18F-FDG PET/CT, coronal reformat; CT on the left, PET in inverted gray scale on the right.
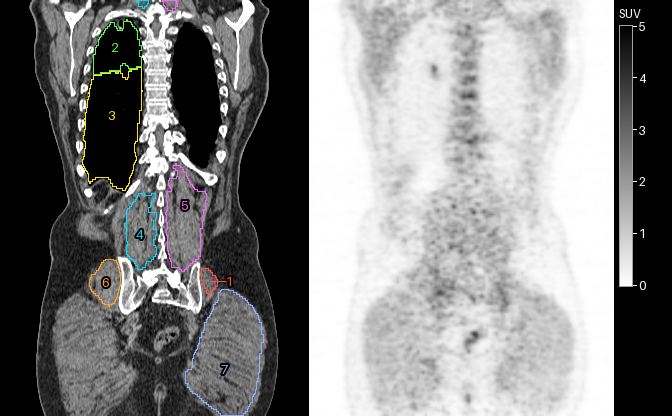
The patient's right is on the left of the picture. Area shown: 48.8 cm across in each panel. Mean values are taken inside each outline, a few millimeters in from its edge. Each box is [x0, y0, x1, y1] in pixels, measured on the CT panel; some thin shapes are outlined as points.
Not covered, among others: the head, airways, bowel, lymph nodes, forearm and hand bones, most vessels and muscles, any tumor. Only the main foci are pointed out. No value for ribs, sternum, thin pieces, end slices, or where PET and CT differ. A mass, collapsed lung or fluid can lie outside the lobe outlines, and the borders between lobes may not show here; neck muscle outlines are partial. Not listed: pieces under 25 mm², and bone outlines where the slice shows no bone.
The plane lies in the back part of the trunk.
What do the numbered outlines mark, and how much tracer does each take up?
1: left gluteus medius, SUVmean 0.9
2: right upper lobe, SUVmean 0.4
3: right lower lobe, SUVmean 0.4
4: right deep back muscles, SUVmean 1.4
5: left deep back muscles, SUVmean 1.3
6: right gluteus medius, SUVmean 1.2
7: left gluteus maximus, SUVmean 1.1
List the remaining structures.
Left lower lobe: [171, 54, 219, 164]; SUVmean 0.4
Left upper lobe: [174, 24, 210, 53]; SUVmean 0.4
Right gluteus maximus: [55, 294, 132, 415]; SUVmean 1.2
Left ilium: [187, 262, 200, 312]; SUVmean 2.0
Right ilium: [117, 257, 134, 314]; SUVmean 2.0
Sacrum: [152, 277, 188, 308] and [131, 275, 156, 308]; SUVmean 1.8
Left scapula: outline 242,0 249,0 253,10 238,32 238,72 234,87 237,39 233,28 228,25 226,19 233,22 239,20 243,8; SUVmean 1.4
Right scapula: outline 87,0 89,0 89,6 88,6 87,8 85,8 84,9 79,20 77,20 75,22 72,28 72,31 71,32 71,36 70,37 70,44 72,47 72,57 73,58 73,66 72,67 72,72 70,75 70,83 71,84 71,87 73,88 73,91 74,92 73,95 71,95 71,92 70,91 70,69 71,68 71,47 70,46 70,34 71,32 70,31 70,26 65,18 65,11 66,9 70,9 71,11 77,11 78,9 80,9 81,7 84,7 86,5 87,3 and [50, 0, 58, 3]; SUVmean 1.7
Vertebrae (parts of 17 levels): [146, 4, 163, 14] and [135, 9, 151, 23] and [159, 11, 180, 25] and [145, 24, 166, 42] and [145, 45, 166, 57] and [145, 58, 167, 72] and [145, 73, 167, 85] and [145, 88, 168, 102] and [145, 103, 169, 117] and [147, 118, 167, 130] and [164, 131, 173, 155] and [148, 133, 153, 145] and [145, 146, 167, 173] and [169, 154, 177, 160] and [145, 167, 151, 175] and [171, 172, 173, 175] and [157, 174, 164, 188] and [157, 191, 163, 205] and [159, 210, 163, 224] and [159, 229, 164, 244] and [159, 245, 165, 259] and [145, 264, 176, 278]; SUVmean 2.0
Right ribs: [105, 9, 136, 20] and [93, 28, 99, 36] and [140, 28, 144, 33] and [142, 41, 145, 48] and [86, 47, 92, 55] and [143, 56, 145, 61] and [83, 66, 89, 74] and [81, 84, 86, 93] and [79, 99, 85, 110] and [143, 118, 146, 125] and [77, 120, 83, 130] and [140, 129, 147, 141] and [76, 141, 81, 151] and [139, 154, 144, 162] and [77, 165, 83, 175] and [126, 180, 138, 196] and [84, 189, 90, 196] and [104, 210, 107, 213]
Left ribs: [182, 13, 191, 18] and [203, 26, 211, 35] and [168, 28, 176, 33] and [166, 41, 170, 48] and [213, 43, 219, 51] and [167, 54, 169, 61] and [216, 60, 222, 68] and [218, 73, 225, 81] and [220, 86, 226, 96] and [220, 103, 226, 115] and [169, 114, 176, 125] and [220, 126, 226, 136] and [173, 131, 183, 143] and [217, 150, 224, 162] and [178, 154, 193, 168] and [198, 171, 216, 185]